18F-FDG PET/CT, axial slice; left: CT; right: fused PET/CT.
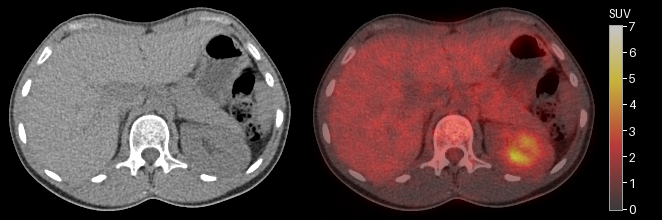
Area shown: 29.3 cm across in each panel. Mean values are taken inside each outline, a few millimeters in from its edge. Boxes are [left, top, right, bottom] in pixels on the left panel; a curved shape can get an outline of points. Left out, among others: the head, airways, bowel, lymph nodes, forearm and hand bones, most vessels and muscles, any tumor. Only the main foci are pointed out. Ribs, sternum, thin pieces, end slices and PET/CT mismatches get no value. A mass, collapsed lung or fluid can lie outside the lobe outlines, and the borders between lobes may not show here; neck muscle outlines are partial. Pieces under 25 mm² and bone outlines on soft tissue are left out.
Abdomen.
Outlined structures:
- Right adrenal gland: [119, 112, 125, 120]
- Left kidney: [181, 126, 249, 168]; SUVmean 2.5, above the liver
- Liver: [26, 26, 220, 179]; SUVmean 1.7
- Pancreas: [178, 84, 234, 125]; SUVmean 1.9, similar to the liver
- Spleen: [256, 87, 271, 129]
- Stomach: [196, 33, 246, 105]; SUVmean 0.9, below the liver
- Aorta: [153, 97, 172, 112]; SUVmean 1.3, below the liver
- Inferior vena cava: [119, 95, 142, 111]
- Left deep back muscles: [155, 169, 214, 199]; SUVmean 0.5
- Right deep back muscles: [84, 170, 146, 199]; SUVmean 0.5
- Vertebra: [116, 115, 186, 174]; SUVmean 2.3
- Right ribs: [39, 49, 49, 62] and [22, 80, 31, 94] and [19, 124, 25, 142] and [46, 170, 58, 179] and [92, 175, 105, 182]
- Left ribs: [249, 44, 259, 57] and [266, 73, 272, 85] and [276, 110, 282, 125] and [247, 160, 262, 171] and [201, 175, 215, 180]
On PET there is increased uptake at [206, 149, 222, 161], in or next to the left kidney (peak SUV 5.2 in this picture).